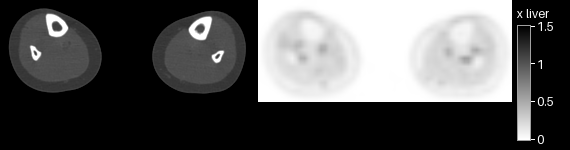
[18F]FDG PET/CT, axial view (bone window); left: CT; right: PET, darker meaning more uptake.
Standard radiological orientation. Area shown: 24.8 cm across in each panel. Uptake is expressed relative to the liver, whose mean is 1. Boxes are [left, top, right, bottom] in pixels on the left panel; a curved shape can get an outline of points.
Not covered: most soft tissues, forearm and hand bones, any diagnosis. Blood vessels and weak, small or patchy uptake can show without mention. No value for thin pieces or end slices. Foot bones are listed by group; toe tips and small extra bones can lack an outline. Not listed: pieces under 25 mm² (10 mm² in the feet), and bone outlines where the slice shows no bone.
The slice passes through the lower legs.
Structures:
- Left fibula: [211, 50, 224, 63]
- Right fibula: [29, 45, 41, 60]
- Left tibia: [188, 16, 212, 41]; about 0.1 x liver
- Right tibia: [45, 13, 68, 38]; about 0.1 x liver